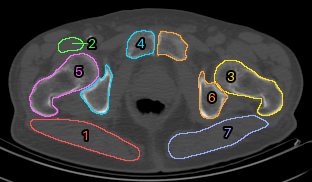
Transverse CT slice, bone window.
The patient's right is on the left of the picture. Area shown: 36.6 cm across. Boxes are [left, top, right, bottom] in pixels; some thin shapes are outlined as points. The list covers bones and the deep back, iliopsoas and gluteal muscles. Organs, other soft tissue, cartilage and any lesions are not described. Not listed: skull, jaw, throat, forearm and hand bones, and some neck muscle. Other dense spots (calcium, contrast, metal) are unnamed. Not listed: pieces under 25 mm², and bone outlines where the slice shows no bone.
Pelvis.
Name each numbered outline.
1: right gluteus maximus
2: right iliopsoas muscle
3: left femur
4: right pelvic bone
5: right femur
6: left pelvic bone
7: left gluteus maximus
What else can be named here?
Left iliopsoas muscle: [226, 40, 256, 67]